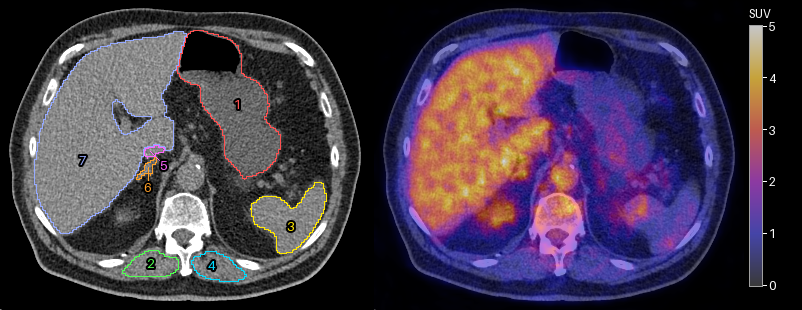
PET/CT with FDG, axial slice; left: CT; right: fused PET/CT.
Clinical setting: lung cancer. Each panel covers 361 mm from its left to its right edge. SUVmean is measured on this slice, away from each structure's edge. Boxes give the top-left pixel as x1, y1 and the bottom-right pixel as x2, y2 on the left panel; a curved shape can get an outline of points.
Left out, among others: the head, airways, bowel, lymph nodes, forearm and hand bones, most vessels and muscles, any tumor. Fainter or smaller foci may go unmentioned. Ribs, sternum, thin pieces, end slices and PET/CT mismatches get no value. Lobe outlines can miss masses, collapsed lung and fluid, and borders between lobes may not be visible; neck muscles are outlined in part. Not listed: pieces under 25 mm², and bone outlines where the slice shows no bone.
Abdomen.
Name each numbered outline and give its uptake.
1: stomach, SUVmean 1.1
2: right deep back muscles, SUVmean 1.1
3: spleen, SUVmean 1.5
4: left deep back muscles, SUVmean 1.1
5: inferior vena cava
6: right adrenal gland
7: liver, SUVmean 3.3
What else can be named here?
Right kidney: x1=114 y1=207 x2=133 y2=222
Aorta: x1=176 y1=162 x2=204 y2=189; SUVmean 3.3
Portal and splenic vein: x1=120 y1=117 x2=130 y2=133 and x1=273 y1=173 x2=284 y2=186
Vertebrae (parts of two levels): x1=159 y1=193 x2=209 y2=252 and outline 174,245 178,245 184,250 191,245 199,245 198,250 190,253 187,260 190,272 186,275 182,275 180,272 182,259 179,254 168,252; SUVmean 2.8
Right ribs: x1=43 y1=79 x2=56 y2=104 and x1=30 y1=136 x2=35 y2=153 and x1=34 y1=207 x2=53 y2=232 and x1=156 y1=229 x2=162 y2=238 and x1=99 y1=260 x2=121 y2=266
Left ribs: x1=321 y1=93 x2=330 y2=115 and x1=331 y1=145 x2=336 y2=164 and x1=304 y1=222 x2=326 y2=247 and x1=237 y1=260 x2=259 y2=269